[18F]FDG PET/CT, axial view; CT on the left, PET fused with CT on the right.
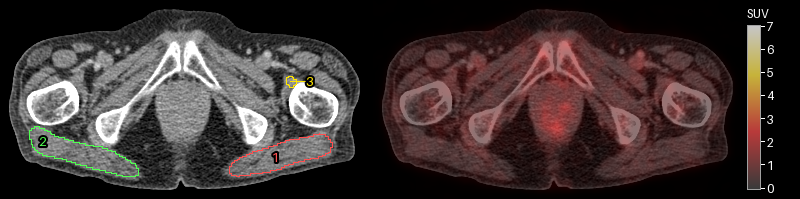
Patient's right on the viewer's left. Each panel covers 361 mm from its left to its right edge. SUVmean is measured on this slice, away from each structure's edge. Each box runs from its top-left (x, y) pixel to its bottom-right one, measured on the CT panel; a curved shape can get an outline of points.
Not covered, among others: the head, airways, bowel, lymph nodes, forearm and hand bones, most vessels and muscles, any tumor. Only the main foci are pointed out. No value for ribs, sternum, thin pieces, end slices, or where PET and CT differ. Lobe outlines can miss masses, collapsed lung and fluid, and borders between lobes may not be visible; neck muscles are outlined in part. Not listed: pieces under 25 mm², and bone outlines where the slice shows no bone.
Pelvis.
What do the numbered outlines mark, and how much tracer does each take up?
1: left gluteus maximus, SUVmean about 0.6
2: right gluteus maximus, SUVmean about 0.6
3: left iliopsoas
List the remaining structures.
Right iliopsoas: (72, 74) to (81, 85)
Left pubic bone: outline (190, 39) (196, 41) (206, 67) (225, 95) (209, 89) (199, 78) (183, 69) (184, 47); SUVmean about 1.3
Left ischium: (235, 105) to (268, 144); SUVmean about 0.9
Right ischium and pubic bone: outline (172, 42) (179, 47) (179, 70) (138, 98) (123, 116) (116, 141) (106, 143) (95, 126) (98, 116) (128, 104) (152, 77); SUVmean about 1.0
Left femur: (289, 83) to (338, 127); SUVmean about 0.7
Right femur: (26, 81) to (78, 125); SUVmean about 0.7